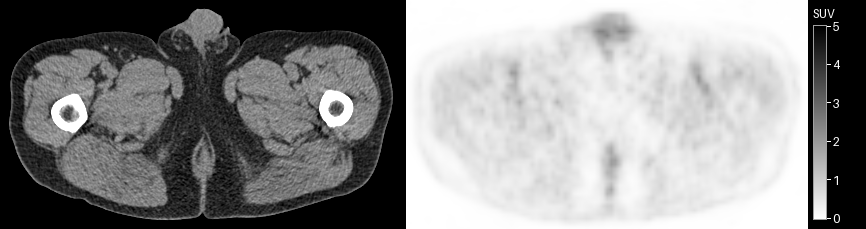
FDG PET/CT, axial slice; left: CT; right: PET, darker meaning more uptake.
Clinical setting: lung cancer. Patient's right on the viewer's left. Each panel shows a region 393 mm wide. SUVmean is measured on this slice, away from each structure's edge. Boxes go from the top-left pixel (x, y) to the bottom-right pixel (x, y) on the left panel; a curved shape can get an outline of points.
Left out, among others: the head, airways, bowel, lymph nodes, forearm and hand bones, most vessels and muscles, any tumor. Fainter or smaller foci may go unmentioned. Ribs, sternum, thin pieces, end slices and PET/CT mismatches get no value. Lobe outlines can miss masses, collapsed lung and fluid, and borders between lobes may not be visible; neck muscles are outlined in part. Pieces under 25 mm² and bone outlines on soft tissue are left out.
Level of the upper thighs, below the pelvic bones.
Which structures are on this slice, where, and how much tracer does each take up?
Left gluteus maximus, (256, 140) to (347, 196), mean SUV 0.5. The right gluteus maximus is at (63, 140) to (162, 204), mean SUV 0.5. Left femur (319, 90) to (352, 126): mean SUV 0.5. Right femur (52, 94) to (87, 132): mean SUV 0.6.